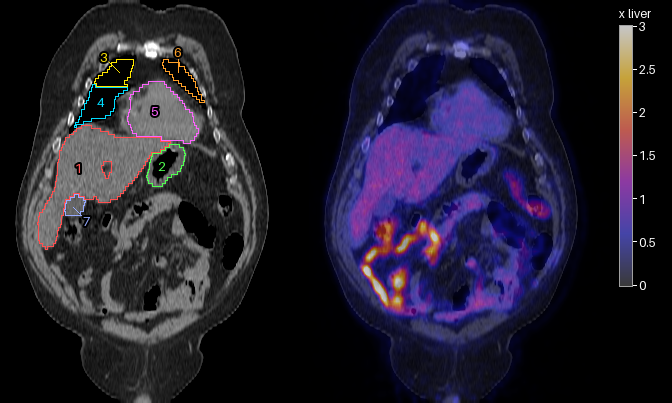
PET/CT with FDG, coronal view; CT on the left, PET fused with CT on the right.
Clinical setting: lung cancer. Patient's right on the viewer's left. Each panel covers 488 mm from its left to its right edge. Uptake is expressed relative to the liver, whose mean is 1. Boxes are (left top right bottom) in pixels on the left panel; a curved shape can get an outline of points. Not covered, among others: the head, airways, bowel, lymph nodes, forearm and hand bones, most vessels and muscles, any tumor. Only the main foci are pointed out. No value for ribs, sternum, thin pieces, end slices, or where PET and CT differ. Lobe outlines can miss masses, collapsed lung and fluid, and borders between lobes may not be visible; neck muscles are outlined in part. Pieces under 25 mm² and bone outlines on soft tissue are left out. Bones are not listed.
The plane lies in the front part of the trunk.
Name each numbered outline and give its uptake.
1: liver, here 0.9 times the whole liver's mean
2: stomach, mean uptake 0.3 times the liver's
3: right upper lobe, mean uptake 0.2 times the liver's
4: right middle lobe, mean uptake 0.2 times the liver's
5: right ventricle, mean uptake 0.7 times the liver's
6: left upper lobe, mean uptake 0.2 times the liver's
7: gallbladder, mean uptake 0.7 times the liver's
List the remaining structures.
Myocardium: (194 119 198 127)
Right atrium: (124 112 127 118)
Further areas of uptake in the abdomen or pelvis: (54 266 80 305), (87 234 105 252), (84 272 95 290), (117 231 130 252), (56 247 69 261) and (82 294 92 305); brightest of these: peak above 3 times the liver's mean, the top of the scale.